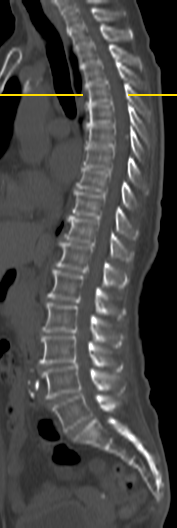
Sagittal CT along the spine; the yellow line, broken over the vertebra, marks the level of the next picture.
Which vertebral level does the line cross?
The line crosses the T5 vertebral body.
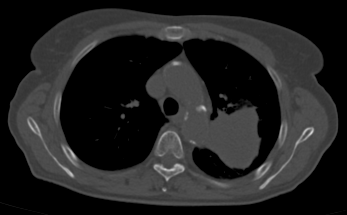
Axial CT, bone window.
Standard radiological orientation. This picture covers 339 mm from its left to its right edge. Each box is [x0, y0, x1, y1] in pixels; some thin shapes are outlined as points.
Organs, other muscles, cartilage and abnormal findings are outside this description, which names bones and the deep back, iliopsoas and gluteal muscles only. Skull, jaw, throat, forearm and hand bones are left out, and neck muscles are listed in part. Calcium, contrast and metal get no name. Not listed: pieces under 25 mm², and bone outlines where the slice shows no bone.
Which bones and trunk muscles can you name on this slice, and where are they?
The T5 vertebra is at [156, 131, 183, 158] and [153, 163, 184, 179]. Left 3rd rib at [268, 68, 281, 90]. Left 4th rib at [279, 122, 286, 147]. The left 5th rib is at [254, 163, 270, 179]. The left 6th rib is at [208, 180, 228, 186]. Right 3rd rib: [71, 42, 95, 65]. The right 4th rib is at [54, 94, 59, 122]. Right 5th rib: [62, 145, 79, 167]. Sternum: [161, 26, 187, 40]. Left scapula: outline 308,127 312,127 313,132 297,145 286,165 260,188 264,181 289,158 295,142 303,130. Right scapula: outline 29,117 37,124 50,152 70,170 73,176 69,175 49,154 42,140 29,127 27,123. The left deep back muscles are at [171, 176, 201, 193]. Right deep back muscles: [133, 171, 161, 190].